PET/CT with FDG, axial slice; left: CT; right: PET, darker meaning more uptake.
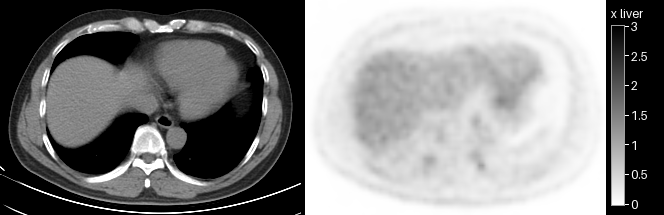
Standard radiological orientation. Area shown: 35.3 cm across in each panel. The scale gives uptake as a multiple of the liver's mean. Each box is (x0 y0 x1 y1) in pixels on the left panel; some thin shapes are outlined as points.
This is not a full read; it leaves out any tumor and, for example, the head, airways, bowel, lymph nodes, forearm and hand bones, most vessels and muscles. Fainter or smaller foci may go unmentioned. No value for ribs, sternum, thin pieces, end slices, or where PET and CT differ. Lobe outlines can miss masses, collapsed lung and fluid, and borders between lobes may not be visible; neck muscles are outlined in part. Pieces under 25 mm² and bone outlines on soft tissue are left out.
Level of the lung bases and upper abdomen.
| Structure | Location | Uptake |
|---|---|---|
| liver | (47 55 145 145) | here 1.0 times the whole liver's mean |
| lower lobe of the left lung | (174 89 261 177) | about 0.3 x liver |
| lower lobe of the right lung | (51 114 147 174) | about 0.5 x liver |
| middle lobe of the right lung | (53 32 136 66) | about 0.3 x liver |
| upper lobe of the left lung | (248 68 262 89) | - |
| heart muscle | (178 56 239 117) | about 0.9 x liver |
| right atrium | (151 83 159 91) | - |
| left ventricle | (217 67 229 79) | - |
| right ventricle | (157 41 224 90) | about 0.8 x liver |
| aorta | (166 127 187 148) | about 0.6 x liver |
| IVC | (130 94 157 113) | about 0.8 x liver |
| left paraspinal muscles | (152 171 187 193) | about 0.3 x liver |
| right paraspinal muscles | (111 169 143 192) | about 0.4 x liver |
| sternum | (151 25 173 31) | - |
| vertebrae (parts of two levels) | (133 126 162 173) and (145 179 148 186) | about 0.5 x liver |
| right ribs | (53 42 65 56) and (42 69 48 86) and (40 100 44 116) and (43 136 54 156) and outline 132,151 133,157 123,172 106,180 89,181 95,177 103,176 123,164 130,157 | - |
| left ribs | (247 42 258 54) and (261 66 268 82) and (262 98 266 114) and (242 138 258 164) and outline 165,153 167,160 176,169 201,184 185,181 176,176 165,162 163,157 | - |